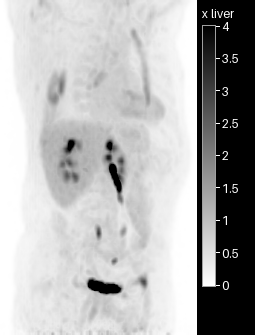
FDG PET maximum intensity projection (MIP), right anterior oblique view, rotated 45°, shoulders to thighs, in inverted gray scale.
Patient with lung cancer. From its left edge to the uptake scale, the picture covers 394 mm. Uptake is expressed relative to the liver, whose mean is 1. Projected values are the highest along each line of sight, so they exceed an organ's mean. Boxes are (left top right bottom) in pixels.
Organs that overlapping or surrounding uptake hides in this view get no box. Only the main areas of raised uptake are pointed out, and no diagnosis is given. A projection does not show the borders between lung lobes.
Organs that stand out:
Heart: (91 77 165 130); up to 1.3 x liver
Liver: (36 122 121 215); around 1.0 on the scale as projected
Left kidney: (96 129 131 190); peak above the display maximum of 4 x liver
Right kidney: (49 129 88 188); peak above the display maximum of 4 x liver
Bladder: (84 277 125 295); peak above the display maximum of 4 x liver
A focus of increased uptake lies in the chest, right of the midline, at (57 74 66 95); up to 2.2 x liver. A focus of increased uptake lies in the right lung field, in or next to the lower lobe of the right lung, at (47 87 59 105); up to 1.9 x liver.
Further areas of uptake project over the abdomen or pelvis at (95 227 101 238) and (139 277 147 288); brightest of these: up to 3.1 x liver.